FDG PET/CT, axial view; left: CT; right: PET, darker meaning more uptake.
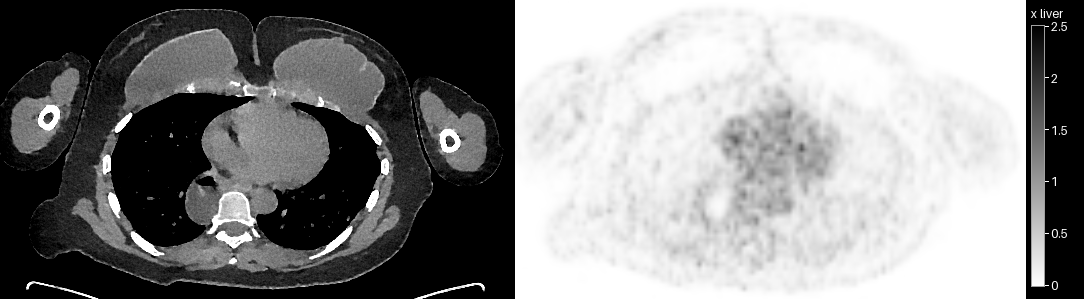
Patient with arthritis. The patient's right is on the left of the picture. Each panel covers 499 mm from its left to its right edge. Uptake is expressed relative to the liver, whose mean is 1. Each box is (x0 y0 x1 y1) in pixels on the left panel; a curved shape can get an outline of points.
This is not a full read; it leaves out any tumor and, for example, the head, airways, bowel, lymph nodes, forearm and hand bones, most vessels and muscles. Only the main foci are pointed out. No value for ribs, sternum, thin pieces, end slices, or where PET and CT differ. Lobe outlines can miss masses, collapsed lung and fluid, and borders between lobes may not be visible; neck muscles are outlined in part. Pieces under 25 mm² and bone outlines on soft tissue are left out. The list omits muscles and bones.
Thoracic level.
| Structure | Location | Uptake |
|---|---|---|
| left lower lobe | (258 170 377 250) | - |
| right lower lobe | (110 156 214 246) | - |
| right middle lobe | (112 93 232 164) | - |
| left upper lobe | (295 102 380 178) | mean uptake 0.1 times the liver's |
| right upper lobe | (210 95 246 106) | - |
| myocardium | outline 301,117 316,120 323,126 330,151 325,164 310,181 284,185 281,179 297,177 317,161 321,147 318,132 311,125 303,124 280,138 260,140 272,129 | mean uptake 0.6 times the liver's |
| left atrium | (234 155 280 181) | mean uptake 0.8 times the liver's |
| right atrium | (201 117 250 165) | mean uptake 0.9 times the liver's |
| left ventricle | (258 125 320 178) | mean uptake 0.8 times the liver's |
| right ventricle | (235 100 300 144) | mean uptake 0.8 times the liver's |
| aorta | (252 190 277 213) | mean uptake 0.8 times the liver's |